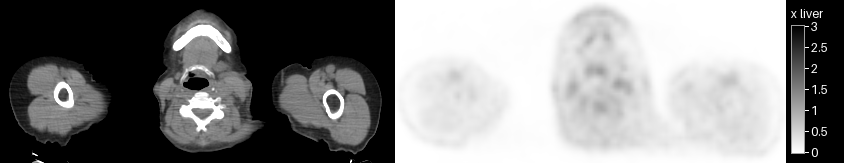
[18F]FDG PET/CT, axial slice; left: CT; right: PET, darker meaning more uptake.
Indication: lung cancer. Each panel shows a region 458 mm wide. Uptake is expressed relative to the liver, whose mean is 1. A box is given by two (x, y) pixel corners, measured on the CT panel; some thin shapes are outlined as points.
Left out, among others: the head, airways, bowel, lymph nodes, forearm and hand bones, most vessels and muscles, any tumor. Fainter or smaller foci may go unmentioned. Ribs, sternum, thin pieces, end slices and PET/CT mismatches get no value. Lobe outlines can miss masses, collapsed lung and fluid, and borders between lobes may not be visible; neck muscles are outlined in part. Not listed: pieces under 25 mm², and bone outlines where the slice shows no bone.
Level of the middle cervical spine.
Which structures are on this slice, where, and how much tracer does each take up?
Left deep back muscles (part) at (209, 124)-(220, 135). Left humerus (323, 88)-(343, 118): mean uptake 0.4 times the liver's. Right humerus (54, 81)-(72, 106): mean uptake 0.4 times the liver's. Cervical vertebrae (parts of two levels): (195, 92)-(206, 97) and (180, 98)-(224, 130).